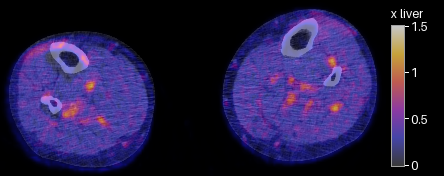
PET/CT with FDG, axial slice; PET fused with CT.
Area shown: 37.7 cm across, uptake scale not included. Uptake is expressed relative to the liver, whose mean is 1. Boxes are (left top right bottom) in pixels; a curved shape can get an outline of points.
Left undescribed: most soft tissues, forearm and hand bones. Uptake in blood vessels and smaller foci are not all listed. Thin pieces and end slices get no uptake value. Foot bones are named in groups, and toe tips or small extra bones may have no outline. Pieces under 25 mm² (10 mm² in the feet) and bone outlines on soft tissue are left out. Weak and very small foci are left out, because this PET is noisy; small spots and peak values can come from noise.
The slice passes through the lower legs.
[{"structure": "left fibula", "location": "(324 66 341 86)"}, {"structure": "right fibula", "location": "(41 96 61 113)", "uptake": "mean uptake 0.4 times the liver's"}, {"structure": "left tibia", "location": "(281 18 318 57)", "uptake": "mean uptake 0.1 times the liver's"}, {"structure": "right tibia", "location": "(50 42 88 73)", "uptake": "mean uptake 0.2 times the liver's"}]